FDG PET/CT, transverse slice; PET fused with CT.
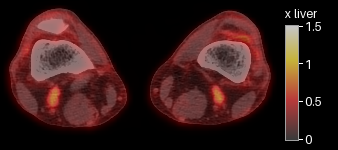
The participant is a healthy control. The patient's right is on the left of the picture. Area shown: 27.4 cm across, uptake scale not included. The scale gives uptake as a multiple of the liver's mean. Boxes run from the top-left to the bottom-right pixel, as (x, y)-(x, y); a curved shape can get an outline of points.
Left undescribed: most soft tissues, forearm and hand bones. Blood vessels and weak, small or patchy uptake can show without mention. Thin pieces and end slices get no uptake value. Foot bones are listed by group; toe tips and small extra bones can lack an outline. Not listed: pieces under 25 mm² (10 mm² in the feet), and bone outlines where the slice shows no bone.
The slice passes through the thighs.
Left femur, (197, 40)-(250, 82), about 0.1 x liver. The right femur is at (31, 39)-(93, 80), about 0.1 x liver. Right kneecap, (37, 16)-(67, 33), about 0.2 x liver.